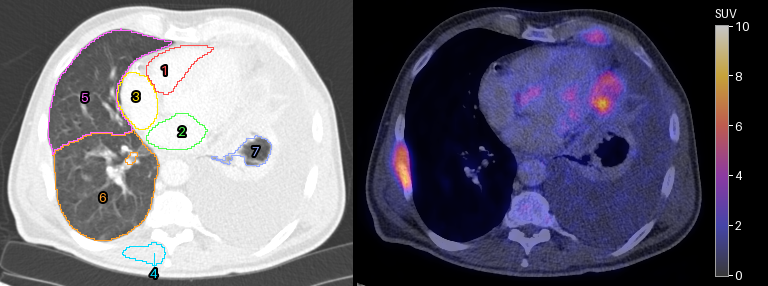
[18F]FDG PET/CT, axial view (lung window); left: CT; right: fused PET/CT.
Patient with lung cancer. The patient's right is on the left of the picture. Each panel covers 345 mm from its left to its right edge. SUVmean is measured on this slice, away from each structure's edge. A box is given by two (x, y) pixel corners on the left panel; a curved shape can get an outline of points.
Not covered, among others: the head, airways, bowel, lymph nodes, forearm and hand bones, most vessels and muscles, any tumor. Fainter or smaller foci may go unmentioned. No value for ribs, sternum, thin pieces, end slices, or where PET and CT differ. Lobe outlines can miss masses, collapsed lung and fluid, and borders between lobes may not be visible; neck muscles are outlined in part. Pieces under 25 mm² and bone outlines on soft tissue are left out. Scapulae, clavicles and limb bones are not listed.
The slice passes through the chest.
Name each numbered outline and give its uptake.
1: right ventricle, mean SUV 1.2
2: left atrium, mean SUV 1.1
3: right atrium, mean SUV 1.0
4: right paraspinal muscles, mean SUV 0.7
5: middle lobe of the right lung, mean SUV 0.3
6: lower lobe of the right lung, mean SUV 0.5
7: lower lobe of the left lung
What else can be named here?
Heart muscle: outline (214, 48) (231, 48) (239, 53) (244, 62) (244, 78) (241, 97) (230, 120) (222, 128) (208, 131) (231, 97) (234, 62) (224, 55) (214, 58) (205, 65) (190, 91) (172, 92) (192, 65); mean SUV 2.2
Left ventricle: (171, 56)-(233, 128); mean SUV 1.9
Aorta: (160, 159)-(188, 184); mean SUV 1.5
Left paraspinal muscles: (175, 244)-(222, 266); mean SUV 0.7
Sternum: (165, 25)-(198, 41)
Vertebrae (parts of two levels): (152, 192)-(191, 226) and outline (152, 234) (165, 235) (170, 240) (189, 235) (191, 240) (178, 243) (169, 252) (160, 240) (150, 237) and (164, 260)-(169, 266); mean SUV 2.0
Right ribs: (55, 53)-(73, 75) and (38, 116)-(47, 140) and (45, 167)-(54, 198) and (147, 216)-(153, 226) and (74, 233)-(113, 249)
Left ribs: (279, 47)-(294, 68) and (312, 115)-(321, 141) and (305, 169)-(316, 197) and (191, 217)-(218, 245) and outline (294, 222) (290, 234) (281, 243) (264, 254) (254, 254) (264, 249) (275, 236)
There is a focus of increased uptake in the chest, right of the midline, next to the lower lobe of the right lung and the middle lobe of the right lung (SUV up to 7.9 here), at (34, 141)-(55, 191). A focus of increased uptake lies in the chest, left of the midline, at (244, 72)-(266, 117); SUV up to 6.3 here. A focus of increased uptake lies in the chest, left of the midline, at (226, 29)-(249, 43); SUV up to 4.5 here.